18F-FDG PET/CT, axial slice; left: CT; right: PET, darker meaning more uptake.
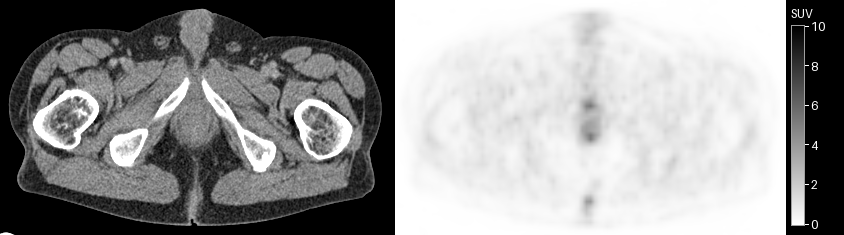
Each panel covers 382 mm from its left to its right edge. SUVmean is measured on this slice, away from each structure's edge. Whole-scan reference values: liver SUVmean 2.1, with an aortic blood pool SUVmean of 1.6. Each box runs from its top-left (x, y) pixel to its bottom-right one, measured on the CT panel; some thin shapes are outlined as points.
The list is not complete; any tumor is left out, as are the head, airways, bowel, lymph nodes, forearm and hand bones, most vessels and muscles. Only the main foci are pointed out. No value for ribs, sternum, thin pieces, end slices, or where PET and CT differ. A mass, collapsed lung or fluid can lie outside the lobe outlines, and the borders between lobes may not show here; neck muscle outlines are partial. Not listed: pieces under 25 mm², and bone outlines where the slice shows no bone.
Pelvic level.
| Structure | Location | Uptake |
|---|---|---|
| left gluteus maximus | (216, 162) to (347, 204) | SUVmean 0.8 |
| right gluteus maximus | (37, 151) to (176, 201) | SUVmean 0.7 |
| left iliopsoas | (285, 79) to (310, 100) | SUVmean 0.7 |
| right iliopsoas | (80, 70) to (110, 94) | SUVmean 1.0 |
| left ischium and pubic bone | outline (203, 78) (230, 108) (243, 130) (275, 145) (275, 155) (264, 170) (254, 169) (236, 133) (217, 114) (203, 90) | SUVmean 0.9 |
| right ischium | (109, 128) to (147, 166) | SUVmean 0.8 |
| right inferior pubic (ischiopubic) ramus | outline (185, 78) (188, 84) (184, 97) (170, 112) (161, 118) (154, 118) (160, 105) | SUVmean 1.3 |
| left femur | (294, 99) to (353, 158) | SUVmean 0.6 |
| right femur | (33, 89) to (98, 148) | SUVmean 0.7 |
There is also increased uptake at (191, 132) to (199, 140) and (190, 102) to (198, 108) (highest among them: peak SUV 5.2 in this picture), outside the named organs.